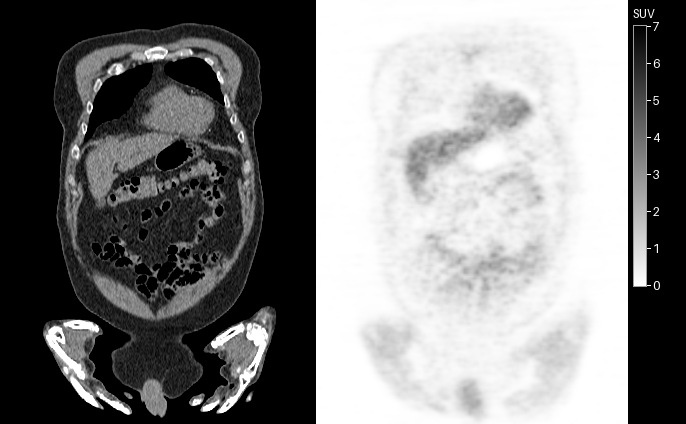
[18F]FDG PET/CT, coronal slice; CT on the left, PET in inverted gray scale on the right.
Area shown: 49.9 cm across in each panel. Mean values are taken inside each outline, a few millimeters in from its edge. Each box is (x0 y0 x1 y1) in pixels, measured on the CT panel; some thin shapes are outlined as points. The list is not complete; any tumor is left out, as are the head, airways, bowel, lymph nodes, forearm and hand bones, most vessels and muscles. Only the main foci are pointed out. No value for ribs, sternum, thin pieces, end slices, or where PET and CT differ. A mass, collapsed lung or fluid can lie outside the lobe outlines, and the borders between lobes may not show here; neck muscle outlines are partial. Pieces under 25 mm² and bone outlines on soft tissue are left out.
The plane lies in the front part of the trunk.
Anatomy and uptake:
- Liver: (85 133 175 198); SUVmean 2.4
- Right middle lobe: (85 88 139 138); SUVmean 0.5, well below the liver
- Left upper lobe: (164 58 223 102); SUVmean 0.3, well below the liver
- Right upper lobe: (99 66 151 91); SUVmean 0.4, well below the liver
- Stomach: (154 139 201 170); SUVmean 0.1, well below the liver
- Myocardium: (185 96 213 127); SUVmean 2.5, similar to the liver
- Left ventricle: (199 107 207 115)
- Right ventricle: (145 84 203 134); SUVmean 1.8, below the liver
- Sternum: (144 47 166 59)
- Right ribs: (108 64 115 74) and (94 79 100 89) and (87 101 92 113) and (82 124 86 134) and (71 144 78 155)
- Left ribs: (205 58 212 65) and (216 71 222 83) and (224 96 229 106) and (230 114 235 123) and (238 131 243 140)